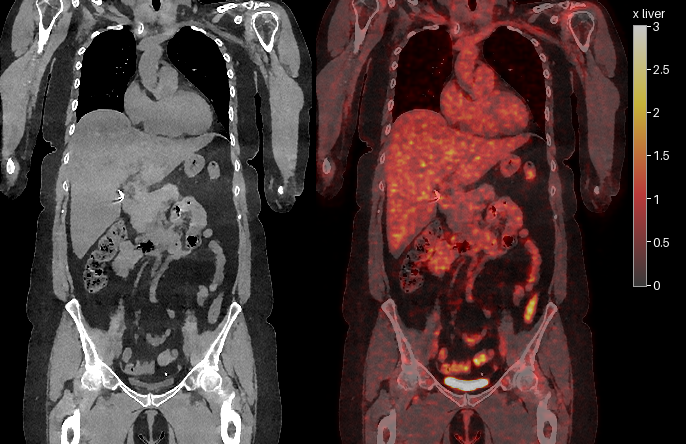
FDG PET/CT, coronal view; left: CT; right: fused PET/CT.
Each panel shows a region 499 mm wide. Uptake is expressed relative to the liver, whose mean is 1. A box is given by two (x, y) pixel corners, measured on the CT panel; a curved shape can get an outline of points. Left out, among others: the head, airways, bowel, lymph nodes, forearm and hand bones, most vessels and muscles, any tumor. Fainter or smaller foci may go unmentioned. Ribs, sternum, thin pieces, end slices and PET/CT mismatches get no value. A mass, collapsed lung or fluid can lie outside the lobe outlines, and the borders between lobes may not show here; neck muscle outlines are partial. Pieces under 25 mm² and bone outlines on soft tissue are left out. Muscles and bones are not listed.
The plane lies in the middle of the trunk.
Urinary bladder (129, 378)-(173, 389): peak above 3 times the liver's mean, the top of the scale. The liver is at (69, 108)-(210, 257), here 1.0 times the whole liver's mean. The left lower lobe is at (222, 131)-(228, 137). Right lower lobe: (77, 109)-(90, 118). Right middle lobe (77, 75)-(126, 113): mean uptake 0.2 times the liver's. The left upper lobe is at (168, 28)-(229, 130), mean uptake 0.2 times the liver's. Right upper lobe (80, 29)-(134, 80): mean uptake 0.2 times the liver's. Pancreas (131, 184)-(178, 230): mean uptake 0.7 times the liver's. Stomach (184, 153)-(204, 177): mean uptake 0.8 times the liver's. The left thyroid lobe is at (154, 0)-(169, 22), mean uptake 0.8 times the liver's. The right thyroid lobe is at (146, 3)-(153, 20). The myocardium is at (164, 89)-(213, 135), mean uptake 0.8 times the liver's. The right atrium is at (122, 80)-(153, 123), mean uptake 1.0 times the liver's. Left ventricle, (177, 95)-(208, 130), mean uptake 1.0 times the liver's. The right ventricle is at (144, 100)-(179, 135), mean uptake 0.9 times the liver's. The aorta is at (138, 45)-(160, 95), mean uptake 0.9 times the liver's. The right iliac artery is at (120, 326)-(123, 338). Right common iliac artery at (151, 268)-(154, 274). The left external iliac vein is at (183, 345)-(187, 355). The right external iliac vein is at (115, 340)-(121, 357). Portal and splenic vein at (132, 181)-(146, 197). Main pulmonary artery, (158, 64)-(176, 93), mean uptake 1.0 times the liver's.
Further areas of uptake in the abdomen or pelvis: (211, 301)-(217, 313), (158, 359)-(162, 363) and (165, 355)-(167, 360); highest among them: peak uptake 2.9 times the liver's mean.